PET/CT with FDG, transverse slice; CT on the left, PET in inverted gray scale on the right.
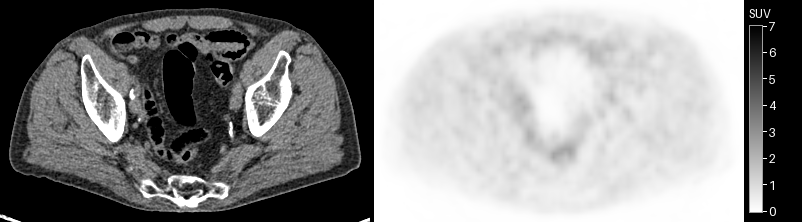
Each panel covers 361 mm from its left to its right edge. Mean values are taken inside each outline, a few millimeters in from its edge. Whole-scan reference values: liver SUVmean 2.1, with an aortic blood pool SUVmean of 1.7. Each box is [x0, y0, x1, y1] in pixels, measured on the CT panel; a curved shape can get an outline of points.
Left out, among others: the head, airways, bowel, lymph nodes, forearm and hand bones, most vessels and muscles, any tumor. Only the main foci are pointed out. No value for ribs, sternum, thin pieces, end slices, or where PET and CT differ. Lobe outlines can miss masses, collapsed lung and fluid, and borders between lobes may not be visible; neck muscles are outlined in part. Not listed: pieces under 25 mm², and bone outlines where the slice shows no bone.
Pelvic level.
| Structure | Location | Uptake |
|---|---|---|
| left external iliac artery | [233, 80, 241, 91] | - |
| right external iliac artery | [130, 87, 139, 97] | - |
| left external iliac vein | [230, 92, 241, 108] | - |
| right external iliac vein | [130, 98, 141, 113] | - |
| left gluteus maximus | [234, 135, 340, 196] | SUVmean about 0.7 |
| right gluteus maximus | outline 33,131 60,146 106,161 126,175 143,197 131,200 95,180 33,162 27,151 | SUVmean about 0.7 |
| left gluteus medius | [270, 60, 336, 148] | SUVmean about 0.8 |
| right gluteus medius | [31, 67, 73, 142] | SUVmean about 0.9 |
| left gluteus minimus | [277, 55, 309, 128] | SUVmean about 0.8 |
| right gluteus minimus | outline 65,60 72,61 75,66 76,99 95,124 99,136 74,122 60,102 57,87 60,67 | SUVmean about 0.9 |
| left iliopsoas | [240, 34, 292, 83] | SUVmean about 1.1 |
| right iliopsoas | [77, 43, 129, 91] | SUVmean about 1.2 |
| left ilium | [245, 51, 290, 136] | SUVmean about 0.8 |
| right ilium | [80, 55, 124, 140] | SUVmean about 0.9 |
| sacrum | [140, 175, 229, 207] | SUVmean about 0.5 |